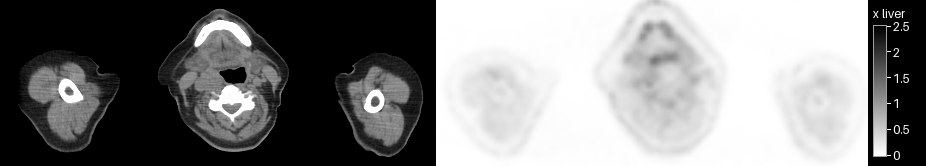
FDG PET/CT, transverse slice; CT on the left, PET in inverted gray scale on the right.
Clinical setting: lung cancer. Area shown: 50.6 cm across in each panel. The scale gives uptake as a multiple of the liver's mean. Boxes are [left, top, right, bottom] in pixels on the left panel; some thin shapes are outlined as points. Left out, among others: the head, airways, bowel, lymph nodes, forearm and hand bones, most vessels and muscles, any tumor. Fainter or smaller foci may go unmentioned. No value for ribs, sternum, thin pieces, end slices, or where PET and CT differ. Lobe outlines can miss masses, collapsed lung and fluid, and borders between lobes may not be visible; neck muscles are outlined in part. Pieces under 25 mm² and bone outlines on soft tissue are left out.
Level of the middle cervical spine.
Structures:
Left humerus: [365, 90, 383, 112]; mean uptake 0.3 times the liver's
Right humerus: [59, 79, 82, 102]; mean uptake 0.3 times the liver's
Cervical vertebrae (parts of two levels): [222, 85, 237, 93] and [209, 92, 254, 120]